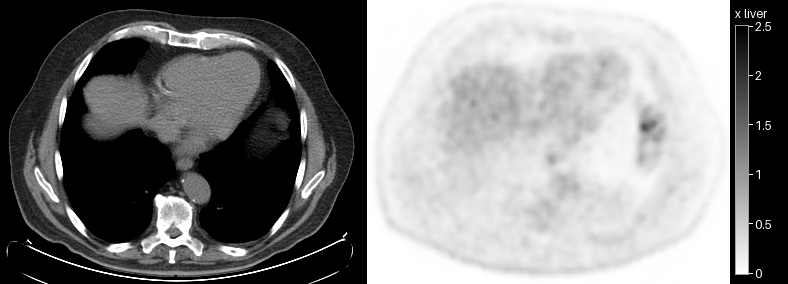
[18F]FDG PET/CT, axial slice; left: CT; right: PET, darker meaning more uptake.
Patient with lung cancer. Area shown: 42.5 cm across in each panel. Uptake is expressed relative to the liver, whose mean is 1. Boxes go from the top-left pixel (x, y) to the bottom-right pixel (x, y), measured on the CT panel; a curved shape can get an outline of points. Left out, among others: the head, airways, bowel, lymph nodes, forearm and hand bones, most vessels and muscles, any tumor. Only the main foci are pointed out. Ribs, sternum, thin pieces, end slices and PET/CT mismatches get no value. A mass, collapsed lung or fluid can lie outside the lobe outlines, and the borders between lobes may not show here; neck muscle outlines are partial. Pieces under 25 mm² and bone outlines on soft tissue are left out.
Level of the lung bases and upper abdomen.
| Structure | Location | Uptake |
|---|---|---|
| liver | (84, 78) to (145, 132) | here 0.8 times the whole liver's mean |
| left lower lobe | (199, 139) to (300, 242) | mean uptake 0.2 times the liver's |
| right lower lobe | (61, 87) to (174, 240) | mean uptake 0.3 times the liver's |
| right middle lobe | (77, 39) to (146, 86) | mean uptake 0.2 times the liver's |
| left upper lobe | outline (269, 63) (277, 66) (288, 84) (297, 111) (298, 134) (293, 110) (286, 105) (277, 91) | - |
| myocardium | outline (233, 52) (244, 52) (255, 59) (260, 70) (260, 82) (234, 129) (225, 137) (211, 141) (207, 137) (226, 123) (249, 89) (254, 77) (252, 64) (243, 57) (230, 60) (219, 73) (208, 99) (196, 114) (193, 123) (190, 122) (187, 111) (212, 69) | mean uptake 0.5 times the liver's |
| left atrium | (182, 128) to (204, 152) | - |
| right atrium | (149, 91) to (185, 137) | mean uptake 0.6 times the liver's |
| left ventricle | (194, 58) to (253, 136) | mean uptake 0.6 times the liver's |
| right ventricle | (159, 55) to (224, 112) | mean uptake 0.6 times the liver's |
| aorta | (182, 173) to (210, 204) | mean uptake 0.6 times the liver's |
| inferior vena cava | (148, 116) to (177, 141) | - |
| left deep back muscles | (177, 248) to (220, 263) | mean uptake 0.3 times the liver's |
| right deep back muscles | (130, 246) to (167, 261) | mean uptake 0.2 times the liver's |
| left scapula | (302, 172) to (323, 197) | - |
| right scapula | outline (36, 169) (50, 185) (57, 201) (52, 199) (39, 183) (35, 174) | - |
| sternum | (167, 31) to (200, 47) | - |
| vertebrae (parts of two levels) | (142, 197) to (202, 255) and (169, 251) to (174, 262) | mean uptake 0.5 times the liver's |
| right ribs | (74, 54) to (90, 81) and (59, 98) to (65, 124) and (55, 152) to (62, 179) and (67, 208) to (86, 237) and (108, 243) to (130, 251) | - |
| left ribs | (277, 60) to (294, 88) and (301, 112) to (306, 139) and (295, 160) to (304, 188) and (271, 210) to (288, 234) and (221, 247) to (244, 255) | - |